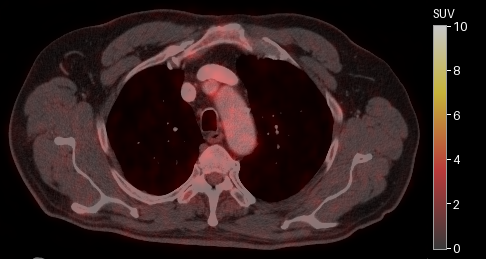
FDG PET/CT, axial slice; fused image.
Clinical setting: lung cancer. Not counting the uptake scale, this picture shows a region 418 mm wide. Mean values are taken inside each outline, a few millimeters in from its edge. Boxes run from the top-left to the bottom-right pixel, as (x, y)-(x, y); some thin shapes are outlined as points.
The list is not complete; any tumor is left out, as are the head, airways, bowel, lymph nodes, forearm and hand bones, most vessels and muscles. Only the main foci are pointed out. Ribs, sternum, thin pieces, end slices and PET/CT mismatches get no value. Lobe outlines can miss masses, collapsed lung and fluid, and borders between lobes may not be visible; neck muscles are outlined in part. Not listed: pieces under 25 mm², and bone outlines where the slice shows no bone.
The slice passes through the chest.
| Structure | Location | Uptake |
|---|---|---|
| left lower lobe | (240, 165)-(297, 201) | SUVmean 0.5 |
| left upper lobe | (238, 59)-(331, 188) | SUVmean 0.5 |
| right upper lobe | (107, 66)-(202, 195) | SUVmean 0.5 |
| aorta | (217, 89)-(254, 153) | SUVmean 1.9 |
| left deep back muscles | (218, 197)-(247, 221) | SUVmean 1.0 |
| right deep back muscles | (177, 196)-(207, 219) | SUVmean 0.8 |
| left scapula | outline (356, 154) (369, 154) (371, 157) (366, 162) (356, 164) (349, 186) (326, 201) (315, 213) (319, 221) (334, 225) (315, 227) (298, 220) (292, 221) (287, 227) (282, 226) (286, 220) (308, 215) (325, 199) (344, 188) | - |
| right scapula | outline (57, 137) (72, 137) (78, 168) (105, 194) (135, 208) (136, 216) (116, 202) (108, 202) (94, 212) (75, 210) (74, 203) (93, 205) (100, 196) (75, 168) (71, 147) (57, 144) | - |
| sternum | outline (228, 24) (240, 27) (249, 49) (222, 42) (182, 56) (177, 63) (173, 60) (174, 56) (180, 56) (199, 41) (209, 29) | - |
| vertebrae (parts of two levels) | (200, 145)-(234, 170) and outline (203, 171) (210, 171) (203, 174) (203, 179) (210, 188) (198, 190) (188, 201) (178, 201) (181, 194) (200, 178) and (217, 177)-(248, 205) and (206, 189)-(220, 225) | - |
| right ribs | (124, 51)-(166, 81) and (98, 123)-(106, 153) and outline (195, 167) (195, 179) (177, 198) (153, 204) (129, 195) (112, 173) (116, 171) (118, 176) (144, 194) (163, 196) (183, 184) | - |
| left ribs | (280, 51)-(296, 64) and (326, 94)-(342, 121) and (326, 140)-(337, 170) and (230, 163)-(255, 203) | - |